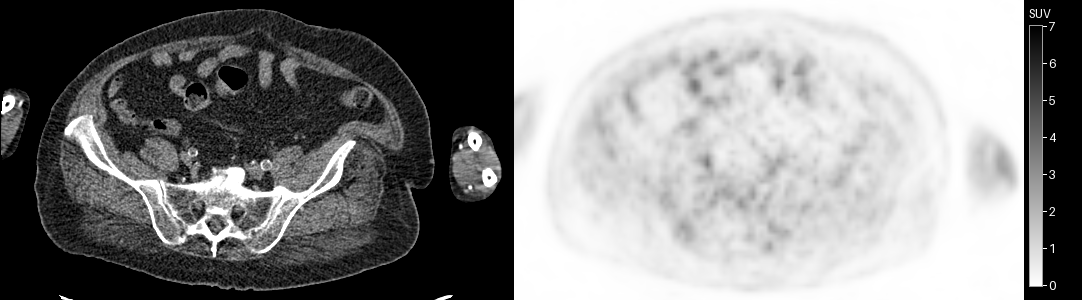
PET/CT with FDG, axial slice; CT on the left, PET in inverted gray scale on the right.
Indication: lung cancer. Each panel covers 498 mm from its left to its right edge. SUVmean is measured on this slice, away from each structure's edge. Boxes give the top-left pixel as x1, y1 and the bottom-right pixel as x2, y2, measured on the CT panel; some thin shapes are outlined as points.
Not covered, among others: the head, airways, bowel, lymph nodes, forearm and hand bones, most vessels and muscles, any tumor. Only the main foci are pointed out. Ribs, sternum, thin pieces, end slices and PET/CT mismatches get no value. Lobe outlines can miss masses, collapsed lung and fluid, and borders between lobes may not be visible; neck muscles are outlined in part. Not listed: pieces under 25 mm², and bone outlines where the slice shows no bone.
Pelvic level.
| Structure | Location | Uptake |
|---|---|---|
| left iliac artery | x1=261 y1=160 x2=271 y2=170 | - |
| right iliac artery | x1=188 y1=148 x2=197 y2=156 | - |
| left iliac vein | x1=249 y1=163 x2=263 y2=179 | - |
| right iliac vein | x1=180 y1=152 x2=193 y2=165 | - |
| left deep back muscles | x1=221 y1=242 x2=245 y2=261 | SUVmean 0.8 |
| right deep back muscles | x1=184 y1=237 x2=208 y2=256 | SUVmean 0.7 |
| left gluteus maximus | x1=274 y1=231 x2=370 y2=264 | SUVmean 0.7 |
| right gluteus maximus | x1=80 y1=214 x2=156 y2=251 | SUVmean 0.5 |
| left gluteus medius | x1=289 y1=160 x2=376 y2=234 | SUVmean 1.1 |
| right gluteus medius | x1=63 y1=157 x2=146 y2=219 | SUVmean 1.0 |
| left gluteus minimus | x1=340 y1=148 x2=365 y2=185 | SUVmean 0.9 |
| left iliopsoas | x1=272 y1=129 x2=348 y2=190 | SUVmean 1.0 |
| right iliopsoas | x1=101 y1=135 x2=177 y2=177 | SUVmean 1.0 |
| left ilium | outline 349,140 353,140 354,145 342,161 336,184 301,204 273,247 260,253 252,251 280,199 278,188 282,186 297,192 310,186 | SUVmean 1.5 |
| right ilium | outline 86,114 91,115 103,150 118,169 138,180 162,181 163,205 176,223 182,242 164,242 152,224 143,195 125,180 94,164 84,153 77,137 64,133 72,120 | SUVmean 1.7 |
| sacrum | x1=161 y1=168 x2=280 y2=254 | SUVmean 1.5 |